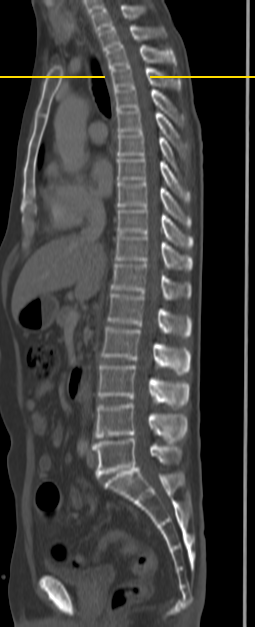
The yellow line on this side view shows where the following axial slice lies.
Level: T4.
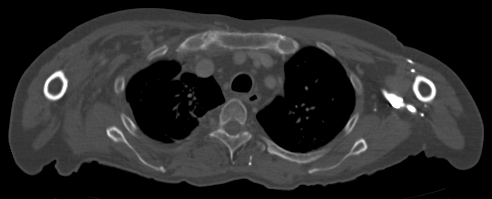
CT, axial slice, bone window.
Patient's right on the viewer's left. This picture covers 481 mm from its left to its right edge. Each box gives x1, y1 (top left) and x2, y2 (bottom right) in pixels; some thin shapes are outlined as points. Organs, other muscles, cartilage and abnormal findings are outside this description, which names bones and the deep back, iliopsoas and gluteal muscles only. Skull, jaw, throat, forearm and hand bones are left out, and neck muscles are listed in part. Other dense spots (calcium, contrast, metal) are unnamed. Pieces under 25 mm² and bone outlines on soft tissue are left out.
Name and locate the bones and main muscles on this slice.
| Structure | Location |
|---|---|
| T4 | x1=209 y1=99 x2=251 y2=156 |
| sternum | x1=213 y1=31 x2=277 y2=49 |
| left humerus | x1=412 y1=74 x2=436 y2=104 |
| right humerus | x1=43 y1=69 x2=68 y2=101 |
| left scapula | outline 359,138 363,138 366,142 366,148 359,154 346,157 335,167 314,172 309,171 312,168 326,168 335,165 349,152 |
| right scapula | outline 111,125 119,127 128,143 143,160 152,166 160,166 164,170 161,171 142,163 126,144 113,141 107,134 107,128 |
| left paraspinal muscles | x1=238 y1=145 x2=269 y2=167 |
| right paraspinal muscles | x1=193 y1=140 x2=226 y2=167 |
| right ribs | x1=178 y1=33 x2=212 y2=50 and x1=147 y1=45 x2=166 y2=59 and x1=115 y1=77 x2=123 y2=93 and x1=121 y1=114 x2=135 y2=135 |
| left ribs | x1=277 y1=36 x2=297 y2=53 and x1=316 y1=42 x2=334 y2=55 and x1=350 y1=74 x2=362 y2=93 and x1=344 y1=114 x2=357 y2=135 and outline 262,137 287,151 301,154 318,151 323,153 314,160 298,163 296,160 270,152 |